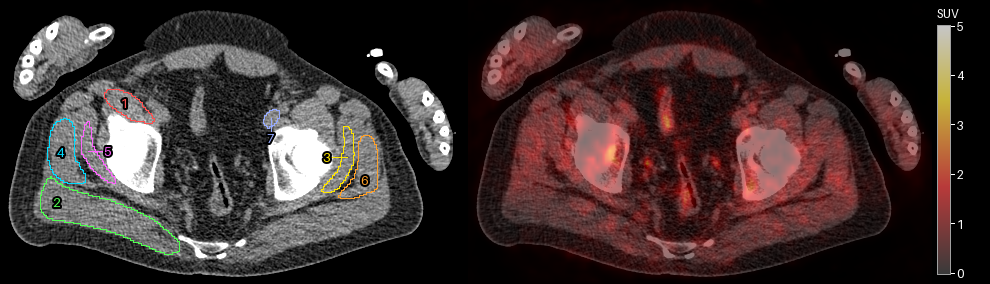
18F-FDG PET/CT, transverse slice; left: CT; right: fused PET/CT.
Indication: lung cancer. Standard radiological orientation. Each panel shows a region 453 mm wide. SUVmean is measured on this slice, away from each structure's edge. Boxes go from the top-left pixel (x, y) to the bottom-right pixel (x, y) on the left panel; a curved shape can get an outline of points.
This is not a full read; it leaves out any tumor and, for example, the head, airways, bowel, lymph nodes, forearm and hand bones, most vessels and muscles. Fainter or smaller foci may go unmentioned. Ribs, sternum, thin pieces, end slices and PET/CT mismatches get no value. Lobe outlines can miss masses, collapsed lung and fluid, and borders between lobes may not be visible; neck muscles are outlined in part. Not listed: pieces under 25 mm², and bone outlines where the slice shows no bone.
Pelvic level.
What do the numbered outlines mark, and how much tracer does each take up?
1: right iliopsoas, SUVmean 0.7
2: right gluteus maximus, SUVmean 0.6
3: left gluteus minimus, SUVmean 1.2
4: right gluteus medius, SUVmean 1.0
5: right gluteus minimus, SUVmean 1.2
6: left gluteus medius, SUVmean 1.0
7: left external iliac or femoral vein
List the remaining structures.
Left external iliac or femoral artery: (278, 102) to (289, 112)
Right external iliac or femoral artery: (146, 98) to (156, 108)
Right external iliac or femoral vein: (153, 104) to (169, 121)
Left gluteus maximus: outline (378, 189) (385, 190) (388, 202) (385, 211) (371, 222) (314, 238) (269, 257) (244, 257) (241, 254) (258, 233) (278, 221) (321, 207) (353, 203); SUVmean 0.7
Left iliopsoas: (286, 97) to (328, 126); SUVmean 0.6
Left ilium and acetabulum: (269, 127) to (326, 200); SUVmean 1.1
Right ilium and acetabulum: (107, 113) to (160, 192); SUVmean 1.1
Sacrum: (180, 236) to (245, 257)
Left femur: (293, 140) to (332, 175); SUVmean 0.6